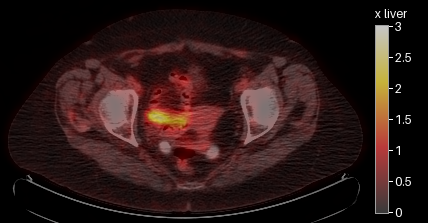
[18F]FDG PET/CT, transverse slice; fused image.
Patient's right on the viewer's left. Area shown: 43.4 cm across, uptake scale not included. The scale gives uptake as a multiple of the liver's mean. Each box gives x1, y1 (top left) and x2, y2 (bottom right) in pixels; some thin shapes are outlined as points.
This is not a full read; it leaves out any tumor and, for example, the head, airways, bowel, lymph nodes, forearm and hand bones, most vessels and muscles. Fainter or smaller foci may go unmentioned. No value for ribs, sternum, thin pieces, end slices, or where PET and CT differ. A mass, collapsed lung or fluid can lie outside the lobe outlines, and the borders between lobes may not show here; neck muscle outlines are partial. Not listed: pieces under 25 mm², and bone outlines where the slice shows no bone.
The slice passes through the pelvis.
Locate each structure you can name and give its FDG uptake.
Left external iliac or femoral artery: x1=242 y1=78 x2=247 y2=83. Right external iliac or femoral artery at x1=126 y1=76 x2=132 y2=83. Left external iliac or femoral vein: x1=235 y1=82 x2=243 y2=91. Right external iliac or femoral vein at x1=133 y1=82 x2=139 y2=90. Left gluteus maximus, outline 307,126 312,128 310,137 274,164 238,183 225,187 215,184 216,178 235,161, about 0.2 x liver. Right gluteus maximus, outline 71,134 106,144 147,164 166,180 167,187 162,190 148,187 108,171 75,148 69,140, about 0.3 x liver. The left gluteus medius is at x1=292 y1=80 x2=313 y2=127, about 0.3 x liver. The right gluteus medius is at x1=59 y1=89 x2=80 y2=129, about 0.4 x liver. Left gluteus minimus, x1=281 y1=78 x2=296 y2=121, about 0.3 x liver. Right gluteus minimus at x1=78 y1=91 x2=98 y2=127. The left iliopsoas muscle is at x1=246 y1=63 x2=277 y2=88, about 0.3 x liver. The right iliopsoas muscle is at x1=101 y1=69 x2=129 y2=88, about 0.4 x liver. Left pelvic bone around the acetabulum, x1=240 y1=90 x2=277 y2=143, about 0.3 x liver. Right pelvic bone around the acetabulum x1=106 y1=89 x2=138 y2=146: about 0.4 x liver. The coccyx or lowest sacrum is at x1=179 y1=183 x2=200 y2=188. Left femur at x1=252 y1=93 x2=278 y2=120. The right femur is at x1=99 y1=92 x2=126 y2=124, about 0.3 x liver.
There is also increased uptake at x1=150 y1=113 x2=169 y2=121 (up to 2.5 x liver).